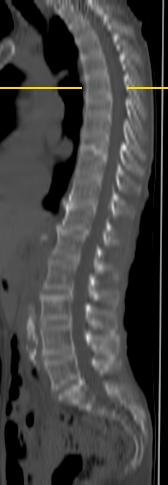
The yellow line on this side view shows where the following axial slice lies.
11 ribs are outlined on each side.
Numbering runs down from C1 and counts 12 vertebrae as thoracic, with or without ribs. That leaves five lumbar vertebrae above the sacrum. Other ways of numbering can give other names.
The line runs through the body of T6.
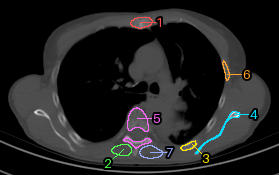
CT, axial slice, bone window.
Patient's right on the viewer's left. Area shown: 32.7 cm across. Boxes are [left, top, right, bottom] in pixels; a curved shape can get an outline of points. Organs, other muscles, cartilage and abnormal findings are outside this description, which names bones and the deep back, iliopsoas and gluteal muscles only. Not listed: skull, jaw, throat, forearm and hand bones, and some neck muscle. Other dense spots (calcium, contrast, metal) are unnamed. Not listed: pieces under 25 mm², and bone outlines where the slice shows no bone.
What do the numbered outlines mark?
1: sternum
2: right deep back muscles
3: left 6th rib
4: left scapula
5: T6 vertebra
6: left 3rd rib
7: left deep back muscles
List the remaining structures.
Part of T5: [133, 149, 137, 155]
Left 4th rib: [219, 95, 224, 108]
Left 5th rib: [206, 118, 215, 131]
Right 3rd rib: [52, 64, 58, 81]
Right 4th rib: [53, 93, 58, 106]
Right 5th rib: [59, 114, 66, 126]
Right 6th rib: [70, 132, 84, 146]
Right scapula: [34, 109, 74, 150]